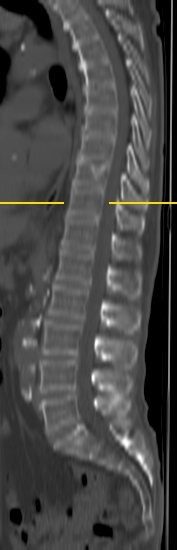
Sagittal CT along the spine; the yellow line, broken over the vertebra, marks the level of the next picture.
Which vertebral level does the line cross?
The slice is at T11.
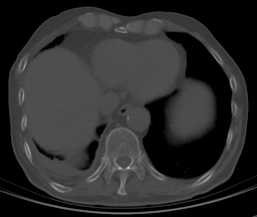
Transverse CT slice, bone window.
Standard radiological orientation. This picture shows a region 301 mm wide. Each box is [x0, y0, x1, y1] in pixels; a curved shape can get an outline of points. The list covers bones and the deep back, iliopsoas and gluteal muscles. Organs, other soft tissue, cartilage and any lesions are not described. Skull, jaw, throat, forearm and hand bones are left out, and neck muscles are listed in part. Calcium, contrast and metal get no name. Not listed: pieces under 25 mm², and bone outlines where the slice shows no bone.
Labeled structures:
Part of T10: [118, 173, 127, 194]
T11 vertebra: [104, 128, 144, 182]
Left 6th rib: [211, 50, 223, 65]
Left 7th rib: [230, 77, 236, 91]
Left 8th rib: [231, 103, 236, 115]
Left 9th rib: [227, 131, 231, 147]
Left 10th rib: [188, 171, 212, 187]
Left 11th rib: [150, 168, 165, 180]
Right 6th rib: [18, 57, 26, 73]
Right 7th rib: [19, 89, 23, 104]
Right 8th rib: [21, 116, 25, 131]
Right 9th rib: [24, 143, 32, 163]
Right 10th rib: [51, 182, 71, 192]
Right 11th rib: [86, 158, 106, 182]
Sternum: [116, 27, 126, 32]
Left deep back muscles: [127, 177, 173, 194]
Right deep back muscles: [82, 178, 117, 194]